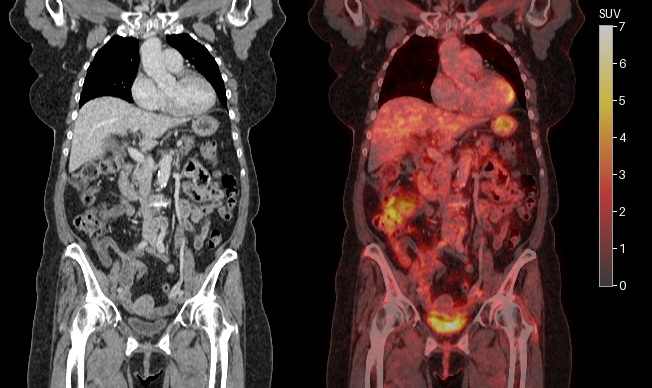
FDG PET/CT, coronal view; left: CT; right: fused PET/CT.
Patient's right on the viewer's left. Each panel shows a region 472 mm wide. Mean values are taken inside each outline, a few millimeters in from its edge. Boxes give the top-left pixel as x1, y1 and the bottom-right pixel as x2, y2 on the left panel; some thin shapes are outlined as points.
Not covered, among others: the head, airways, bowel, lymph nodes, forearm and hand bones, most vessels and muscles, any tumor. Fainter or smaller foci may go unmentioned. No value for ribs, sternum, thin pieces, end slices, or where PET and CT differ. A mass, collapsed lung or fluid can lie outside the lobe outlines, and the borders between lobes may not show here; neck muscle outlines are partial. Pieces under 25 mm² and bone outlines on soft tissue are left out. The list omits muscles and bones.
The plane lies in the middle of the trunk.
On this slice:
- Left adrenal: x1=176 y1=156 x2=179 y2=168
- Bladder: x1=128 y1=317 x2=166 y2=335; peak above the display maximum of SUV 7
- Gallbladder: x1=105 y1=139 x2=116 y2=153
- Liver: x1=68 y1=97 x2=187 y2=171; mean SUV 2.5
- Lower lobe of the right lung: x1=80 y1=101 x2=85 y2=106
- Middle lobe of the right lung: x1=79 y1=73 x2=134 y2=102; mean SUV 0.6
- Upper lobe of the left lung: outline 178,34 186,34 191,37 196,43 205,47 205,50 212,56 219,71 219,76 223,81 226,106 220,102 211,82 206,80 201,71 195,68 193,63 185,59 177,48 173,48 167,42 166,36 177,36; mean SUV 0.5
- Upper lobe of the right lung: x1=87 y1=36 x2=138 y2=74; mean SUV 0.5
- Pancreas: x1=178 y1=137 x2=193 y2=155 and x1=133 y1=167 x2=137 y2=183; mean SUV 2.3
- Stomach with its contents: x1=192 y1=116 x2=218 y2=136; mean SUV 3.4
- Heart muscle: outline 181,71 193,71 210,82 215,94 215,102 210,110 197,115 180,115 168,110 164,100 164,92 171,97 178,107 187,111 199,111 211,100 211,94 202,81 190,78 178,83 177,77; mean SUV 2.0
- Right atrium: x1=131 y1=73 x2=163 y2=110; mean SUV 1.6
- Left ventricle: x1=164 y1=79 x2=210 y2=110; mean SUV 2.2
- Right ventricle: x1=159 y1=99 x2=169 y2=111
- Aorta: x1=140 y1=37 x2=171 y2=87 and x1=157 y1=154 x2=171 y2=186; mean SUV 1.8
- Left iliac artery: x1=157 y1=229 x2=165 y2=252
- Left external iliac artery: x1=178 y1=291 x2=182 y2=295
- Right iliac artery: x1=137 y1=242 x2=146 y2=248
- Right external iliac artery: x1=117 y1=287 x2=121 y2=291
- Left common iliac vein: x1=150 y1=232 x2=155 y2=246
- Left external iliac or femoral vein: x1=177 y1=296 x2=183 y2=303
- Right common iliac vein: x1=143 y1=232 x2=149 y2=239
- Right external iliac or femoral vein: x1=117 y1=292 x2=122 y2=299
- IVC: x1=137 y1=156 x2=154 y2=231; mean SUV 2.1
- Portal or splenic vein: x1=128 y1=148 x2=143 y2=162 and x1=131 y1=127 x2=138 y2=132 and x1=177 y1=141 x2=181 y2=147
- Pulmonary artery: x1=164 y1=49 x2=181 y2=70; mean SUV 2.0
There is increased uptake outside the named organs at x1=85 y1=199 x2=101 y2=222 (SUV up to 5.6 here). Uptake is also increased at x1=100 y1=201 x2=112 y2=211 (SUV up to 4.7 here).